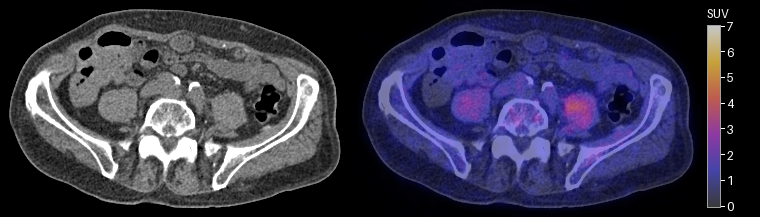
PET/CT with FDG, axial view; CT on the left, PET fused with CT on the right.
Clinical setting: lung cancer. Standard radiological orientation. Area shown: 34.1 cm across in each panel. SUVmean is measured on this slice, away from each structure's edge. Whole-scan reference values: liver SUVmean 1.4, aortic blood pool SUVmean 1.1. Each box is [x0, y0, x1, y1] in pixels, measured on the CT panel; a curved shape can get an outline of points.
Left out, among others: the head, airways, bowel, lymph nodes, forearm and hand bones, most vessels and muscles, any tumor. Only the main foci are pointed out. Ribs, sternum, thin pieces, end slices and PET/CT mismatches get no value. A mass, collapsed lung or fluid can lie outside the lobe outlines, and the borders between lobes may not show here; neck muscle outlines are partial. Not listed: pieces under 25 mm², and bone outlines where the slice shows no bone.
Pelvis.
Left common iliac artery: [189, 82, 205, 103]. The right common iliac artery is at [157, 71, 179, 86]. Left common iliac vein: [160, 85, 183, 98]. Left iliac vein: [190, 98, 203, 107]. Right common iliac vein, [140, 81, 162, 98], mean SUV 1.7, above the liver. Left paraspinal muscles, [170, 162, 206, 194], mean SUV 0.8. Right paraspinal muscles [121, 155, 160, 189]: mean SUV 0.8. Left gluteus medius outline 314,110 319,113 319,138 308,157 260,177 235,178 244,165 299,135: mean SUV 1.0. The right gluteus medius is at outline 38,121 52,125 79,142 89,151 96,166 87,166 41,137 35,127, mean SUV 1.0. The left psoas muscle is at [210, 95, 243, 129], mean SUV 2.9. The left iliacus muscle is at outline 292,99 290,118 279,132 257,143 245,146 237,144 238,139 254,135 261,128 279,121 286,114, mean SUV 1.6. Right psoas muscle [100, 88, 137, 121]: mean SUV 2.1. The right iliacus muscle is at [73, 121, 92, 134]. Left iliac bone, outline 300,75 308,75 317,82 316,98 302,127 285,140 244,161 225,186 214,189 212,181 223,164 227,148 253,147 286,126 294,112, mean SUV 1.5. The right iliac bone is at outline 43,68 48,68 49,92 63,117 86,135 108,142 111,157 117,165 113,178 103,174 95,156 76,138 37,112 33,114 26,100 26,91 30,79, mean SUV 1.3. The sacrum is at [204, 141, 220, 155] and [120, 141, 131, 149]. The vertebra is at [146, 99, 194, 135] and outline 152,139 157,139 160,149 167,156 183,142 193,158 170,158 164,171 164,162 156,155 143,157 144,148, mean SUV 1.7.